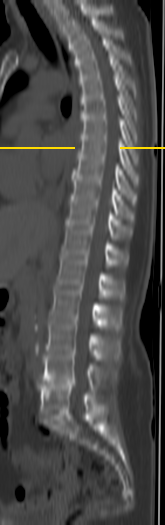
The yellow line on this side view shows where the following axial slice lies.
The line crosses the T8 vertebral body.
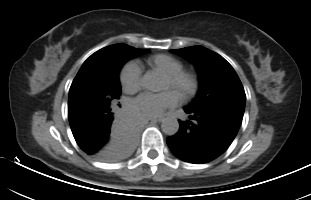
CT, axial slice, soft-tissue window.
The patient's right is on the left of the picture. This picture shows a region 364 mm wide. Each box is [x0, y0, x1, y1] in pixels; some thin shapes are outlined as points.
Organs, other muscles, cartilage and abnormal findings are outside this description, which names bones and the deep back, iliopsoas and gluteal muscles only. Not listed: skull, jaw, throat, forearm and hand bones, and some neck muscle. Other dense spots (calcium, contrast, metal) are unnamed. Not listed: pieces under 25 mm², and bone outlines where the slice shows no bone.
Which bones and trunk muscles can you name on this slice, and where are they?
| Structure | Location |
|---|---|
| part of T7 | [151, 166, 155, 172] |
| T8 | outline 148,128 154,128 160,133 162,154 171,159 176,167 162,161 156,164 142,162 132,168 128,167 142,153 142,136 |
| left rib 4 | [219, 52, 236, 68] |
| left rib 5 | [244, 87, 250, 99] |
| left rib 6 | [242, 113, 248, 130] |
| left rib 7 | [225, 139, 236, 156] |
| left rib 8 | [173, 159, 208, 168] |
| right rib 4 | [81, 46, 103, 62] |
| right rib 5 | [65, 79, 70, 92] |
| right rib 6 | [62, 103, 66, 120] |
| right rib 7 | [68, 129, 77, 149] |
| right rib 8 | [93, 150, 139, 168] |
| sternum | [144, 38, 170, 48] |
| left scapula | [228, 141, 251, 161] |
| right scapula | [50, 127, 71, 152] |
| left paraspinal muscles | [157, 165, 185, 178] |
| right paraspinal muscles | [122, 165, 149, 178] |